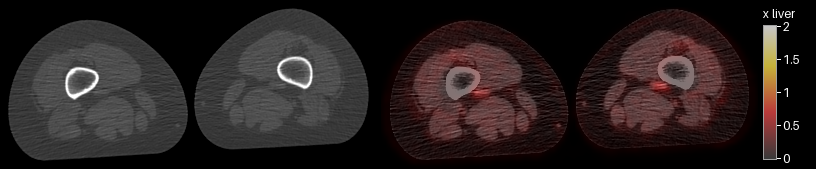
FDG PET/CT, transverse slice (bone window); left: CT; right: fused PET/CT.
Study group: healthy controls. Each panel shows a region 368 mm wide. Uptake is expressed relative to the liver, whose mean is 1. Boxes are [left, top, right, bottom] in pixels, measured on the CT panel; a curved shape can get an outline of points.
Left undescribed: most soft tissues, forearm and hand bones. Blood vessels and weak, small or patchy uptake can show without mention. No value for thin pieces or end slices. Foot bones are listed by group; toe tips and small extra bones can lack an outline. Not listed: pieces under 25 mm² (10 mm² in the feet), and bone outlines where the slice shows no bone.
Thigh level.
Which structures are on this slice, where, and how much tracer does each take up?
[{"structure": "left femur", "location": "[276, 56, 313, 89]", "uptake": "mean uptake 0.1 times the liver's"}, {"structure": "right femur", "location": "[64, 66, 98, 99]", "uptake": "mean uptake 0.1 times the liver's"}]